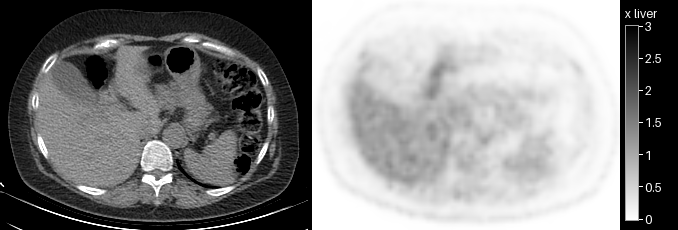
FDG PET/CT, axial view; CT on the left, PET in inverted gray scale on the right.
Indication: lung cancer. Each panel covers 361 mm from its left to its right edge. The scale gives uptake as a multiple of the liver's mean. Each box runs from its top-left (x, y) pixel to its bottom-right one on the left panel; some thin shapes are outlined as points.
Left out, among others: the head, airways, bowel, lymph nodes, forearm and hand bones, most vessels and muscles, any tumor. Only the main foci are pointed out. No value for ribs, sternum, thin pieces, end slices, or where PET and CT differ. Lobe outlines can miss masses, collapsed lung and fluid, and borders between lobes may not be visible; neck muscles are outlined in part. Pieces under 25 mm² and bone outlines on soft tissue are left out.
Abdominal level.
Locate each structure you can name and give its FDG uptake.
Outlined structures:
- Gallbladder: (49, 62) to (96, 104); mean uptake 0.5 times the liver's
- Liver: (38, 47) to (162, 185); mean uptake on this slice 1.1 times the whole liver's mean
- Pancreas: (157, 86) to (176, 104)
- Spleen: (184, 130) to (236, 184); mean uptake 0.8 times the liver's
- Stomach: (143, 45) to (208, 131); mean uptake 0.4 times the liver's
- Aorta: (163, 126) to (186, 148); mean uptake 0.9 times the liver's
- Inferior vena cava: (138, 130) to (148, 138)
- Portal and splenic vein: (118, 103) to (123, 107)
- Left deep back muscles: (161, 185) to (202, 206); mean uptake 0.5 times the liver's
- Right deep back muscles: (110, 185) to (153, 204); mean uptake 0.6 times the liver's
- Vertebra: (141, 141) to (171, 170) and (142, 176) to (171, 193); mean uptake 0.8 times the liver's
- Right ribs: (43, 55) to (55, 71) and (32, 94) to (37, 108) and (38, 137) to (46, 157) and (78, 186) to (104, 194)
- Left ribs: (258, 70) to (267, 85) and (268, 107) to (273, 121) and (257, 144) to (267, 162) and (206, 187) to (232, 195)